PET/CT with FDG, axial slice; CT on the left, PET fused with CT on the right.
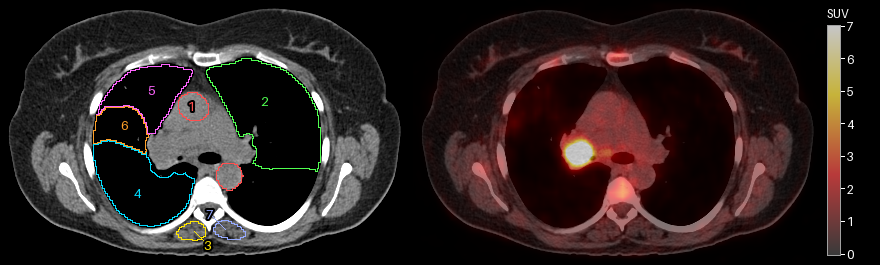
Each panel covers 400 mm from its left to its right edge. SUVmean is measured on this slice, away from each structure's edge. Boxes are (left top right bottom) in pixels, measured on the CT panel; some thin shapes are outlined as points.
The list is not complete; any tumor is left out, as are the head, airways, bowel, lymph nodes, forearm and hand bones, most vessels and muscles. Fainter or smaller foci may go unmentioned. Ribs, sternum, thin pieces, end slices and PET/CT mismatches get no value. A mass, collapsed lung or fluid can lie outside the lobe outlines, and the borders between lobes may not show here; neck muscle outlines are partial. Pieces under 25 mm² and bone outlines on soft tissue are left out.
Chest.
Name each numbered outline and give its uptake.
1: aorta, SUVmean 1.4
2: left upper lobe, SUVmean 0.3
3: right deep back muscles, SUVmean 0.8
4: right lower lobe, SUVmean 0.4
5: right upper lobe, SUVmean 0.5
6: right middle lobe, SUVmean 0.6
7: left deep back muscles, SUVmean 0.6
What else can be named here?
Left lower lobe: (229 164 315 225); SUVmean 0.3
Pulmonary artery: (161 106 251 162); SUVmean 1.4 away from the focus
Left scapula: (323 163 351 214)
Right scapula: (59 163 93 209)
Sternum: (194 53 220 66)
Vertebrae (parts of two levels): (193 178 223 203) and (215 209 223 216) and (195 211 201 219) and (206 223 211 230)
Right ribs: (124 57 154 71) and (90 94 101 114) and (84 144 94 177) and (162 200 194 230)
Left ribs: (258 54 286 68) and (312 92 323 111) and (321 138 328 165) and outline 225,199 227,206 239,217 259,226 283,223 304,204 308,205 286,228 264,231 236,221 223,208 222,202
Focal uptake at the edge of the pulmonary artery, at (149 139 198 168): peak above SUV 7, the top of the scale.